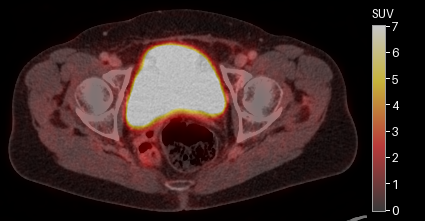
18F-FDG PET/CT, axial view; fused image.
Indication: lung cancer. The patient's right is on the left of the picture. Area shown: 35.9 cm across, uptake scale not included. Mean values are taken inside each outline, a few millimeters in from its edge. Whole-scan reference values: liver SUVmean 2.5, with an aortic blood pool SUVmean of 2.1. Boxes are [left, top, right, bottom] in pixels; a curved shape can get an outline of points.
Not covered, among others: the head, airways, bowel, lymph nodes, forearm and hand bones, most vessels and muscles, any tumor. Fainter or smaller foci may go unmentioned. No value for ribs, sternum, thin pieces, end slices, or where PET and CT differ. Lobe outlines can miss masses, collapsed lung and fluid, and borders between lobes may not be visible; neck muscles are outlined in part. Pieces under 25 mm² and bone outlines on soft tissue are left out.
The slice passes through the pelvis.
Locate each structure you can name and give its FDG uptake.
[{"structure": "bladder", "location": "[129, 45, 225, 119]", "uptake": "peak above the display maximum of SUV 7"}, {"structure": "left femoral artery", "location": "[249, 50, 257, 58]"}, {"structure": "right femoral artery", "location": "[99, 52, 108, 60]"}, {"structure": "left external iliac or femoral vein", "location": "[235, 53, 246, 66]"}, {"structure": "right external iliac or femoral vein", "location": "[109, 55, 120, 66]"}, {"structure": "left gluteus maximus", "location": "outline 307,126 312,127 311,137 291,157 240,182 214,191 199,191 199,178 207,170 267,139 295,127", "uptake": "mean SUV 0.7"}, {"structure": "right gluteus maximus", "location": "[46, 135, 158, 191]", "uptake": "mean SUV 0.7"}, {"structure": "left gluteus medius", "location": "[293, 115, 311, 126]"}, {"structure": "right gluteus medius", "location": "[29, 89, 65, 134]", "uptake": "mean SUV 0.8"}, {"structure": "left gluteus minimus", "location": "[284, 96, 299, 118] and [298, 83, 302, 89]"}, {"structure": "right gluteus minimus", "location": "outline 56,84 60,86 61,103 78,119 80,125 69,125 59,117 52,97 52,90"}, {"structure": "left iliopsoas muscle", "location": "[252, 52, 286, 72]", "uptake": "mean SUV 0.7"}, {"structure": "right iliopsoas muscle", "location": "[66, 53, 103, 71]", "uptake": "mean SUV 0.6"}, {"structure": "left iliac bone, acetabulum and superior pubic ramus", "location": "outline 219,66 243,70 251,75 245,91 240,90 240,97 245,98 250,109 261,113 279,110 279,115 265,129 240,142 236,140 238,112", "uptake": "mean SUV 0.8"}, {"structure": "right iliac bone and acetabulum", "location": "[81, 67, 132, 140]", "uptake": "mean SUV 0.8"}, {"structure": "coccyx or lowest sacrum", "location": "[173, 181, 185, 189]"}, {"structure": "left femur", "location": "[242, 76, 282, 116]", "uptake": "mean SUV 0.5"}, {"structure": "right femur", "location": "[74, 76, 113, 113]", "uptake": "mean SUV 0.5"}]